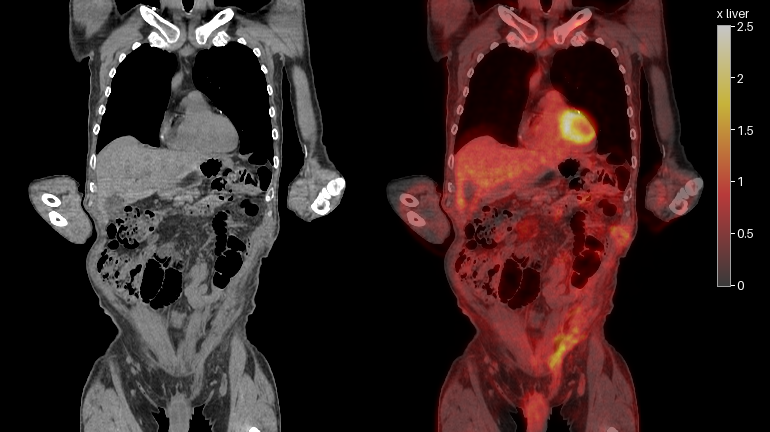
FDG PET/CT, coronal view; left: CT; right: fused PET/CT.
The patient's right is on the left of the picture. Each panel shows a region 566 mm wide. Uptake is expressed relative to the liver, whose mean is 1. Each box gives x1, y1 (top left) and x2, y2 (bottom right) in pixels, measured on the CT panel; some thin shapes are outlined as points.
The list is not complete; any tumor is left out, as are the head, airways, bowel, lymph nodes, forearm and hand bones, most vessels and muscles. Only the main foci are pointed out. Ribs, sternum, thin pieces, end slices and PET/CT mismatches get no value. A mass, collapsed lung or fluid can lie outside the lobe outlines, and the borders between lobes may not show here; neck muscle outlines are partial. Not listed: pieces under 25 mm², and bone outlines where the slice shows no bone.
The plane lies in the front part of the trunk.
[{"structure": "gallbladder", "location": "x1=104 y1=196 x2=124 y2=220", "uptake": "about 0.7 x liver"}, {"structure": "liver", "location": "x1=97 y1=136 x2=208 y2=223", "uptake": "here 0.9 times the whole liver's mean"}, {"structure": "lower lobe of the left lung", "location": "x1=252 y1=145 x2=272 y2=163"}, {"structure": "lower lobe of the right lung", "location": "x1=97 y1=146 x2=102 y2=153"}, {"structure": "middle lobe of the right lung", "location": "x1=98 y1=101 x2=165 y2=147", "uptake": "about 0.2 x liver"}, {"structure": "upper lobe of the left lung", "location": "x1=192 y1=44 x2=271 y2=154", "uptake": "about 0.1 x liver"}, {"structure": "upper lobe of the right lung", "location": "x1=109 y1=45 x2=176 y2=107", "uptake": "about 0.1 x liver"}, {"structure": "pancreas", "location": "x1=174 y1=190 x2=197 y2=205"}, {"structure": "stomach with its contents", "location": "outline 213,157 224,157 230,160 232,167 225,169 221,175 215,178 203,179 200,185 189,191 174,195 171,198 160,197 159,192 169,189 178,180", "uptake": "about 0.3 x liver"}, {"structure": "left lobe of the thyroid", "location": "x1=187 y1=0 x2=200 y2=17"}, {"structure": "right lobe of the thyroid", "location": "x1=175 y1=0 x2=183 y2=11"}, {"structure": "heart muscle", "location": "outline 210,111 226,114 236,124 238,144 233,150 225,153 212,150 201,138 201,123", "uptake": "about 1.5 x liver"}, {"structure": "right atrium", "location": "x1=159 y1=114 x2=171 y2=137", "uptake": "about 0.5 x liver"}, {"structure": "left ventricle", "location": "x1=209 y1=119 x2=234 y2=147", "uptake": "about 1.6 x liver"}, {"structure": "right ventricle", "location": "x1=170 y1=97 x2=211 y2=153", "uptake": "about 0.9 x liver"}, {"structure": "aorta", "location": "x1=173 y1=78 x2=178 y2=85"}, {"structure": "pulmonary artery", "location": "x1=187 y1=89 x2=203 y2=97"}, {"structure": "left clavicle", "location": "outline 226,9 231,10 232,17 212,31 204,43 199,43 196,34 197,29", "uptake": "about 0.6 x liver"}, {"structure": "right clavicle", "location": "x1=140 y1=6 x2=179 y2=43", "uptake": "about 0.6 x liver"}, {"structure": "left femur", "location": "x1=249 y1=426 x2=259 y2=431"}, {"structure": "left humerus", "location": "x1=327 y1=179 x2=343 y2=195", "uptake": "about 0.3 x liver"}, {"structure": "right ribs", "location": "x1=149 y1=32 x2=160 y2=46 and x1=133 y1=42 x2=139 y2=49 and x1=119 y1=54 x2=125 y2=61 and x1=109 y1=67 x2=115 y2=77 and x1=106 y1=86 x2=110 y2=96 and x1=99 y1=105 x2=105 y2=113 and x1=93 y1=124 x2=99 y2=134 and x1=91 y1=154 x2=95 y2=167 and x1=90 y1=183 x2=92 y2=191"}, {"structure": "left ribs", "location": "x1=214 y1=31 x2=228 y2=46 and x1=238 y1=38 x2=245 y2=43 and x1=253 y1=48 x2=260 y2=56 and x1=262 y1=64 x2=266 y2=72 and x1=267 y1=85 x2=272 y2=94 and x1=268 y1=107 x2=273 y2=116 and x1=272 y1=129 x2=277 y2=138 and x1=274 y1=155 x2=277 y2=167 and x1=266 y1=187 x2=273 y2=200"}]